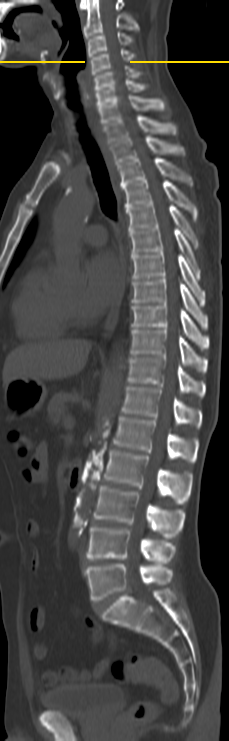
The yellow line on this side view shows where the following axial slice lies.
The slice is at C4.
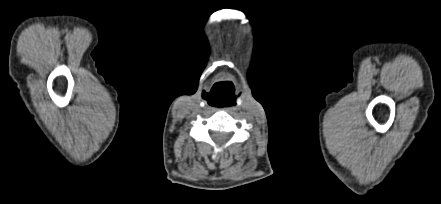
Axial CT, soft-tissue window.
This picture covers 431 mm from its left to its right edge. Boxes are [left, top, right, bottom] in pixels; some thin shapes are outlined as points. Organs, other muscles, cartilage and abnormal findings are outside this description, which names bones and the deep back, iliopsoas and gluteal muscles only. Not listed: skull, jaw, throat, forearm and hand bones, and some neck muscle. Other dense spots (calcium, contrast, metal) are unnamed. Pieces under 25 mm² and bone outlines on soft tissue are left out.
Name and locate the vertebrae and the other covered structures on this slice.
| Structure | Location |
|---|---|
| C4 vertebra | outline 216,112 245,120 251,127 244,129 248,132 244,141 227,145 235,131 208,128 208,138 222,148 214,158 214,146 194,138 191,129 196,127 192,122 197,121 197,115 208,119 |
| left humerus | [366, 96, 394, 133] |
| right humerus | [47, 66, 73, 107] |